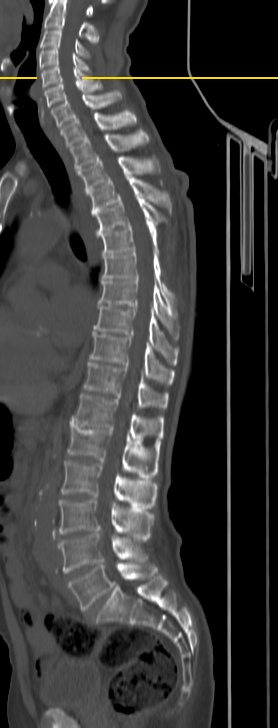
Sagittal CT along the spine; the yellow line, broken over the vertebra, marks the level of the next picture.
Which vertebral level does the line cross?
Level: C5.
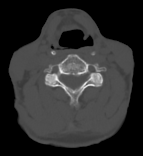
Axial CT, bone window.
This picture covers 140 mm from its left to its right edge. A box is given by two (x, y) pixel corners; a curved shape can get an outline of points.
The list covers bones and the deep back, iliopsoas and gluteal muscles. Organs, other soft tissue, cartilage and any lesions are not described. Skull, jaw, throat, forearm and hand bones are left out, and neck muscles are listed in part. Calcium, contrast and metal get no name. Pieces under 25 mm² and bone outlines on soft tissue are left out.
| Structure | Location |
|---|---|
| C5 | outline (68, 55) (77, 55) (91, 65) (96, 63) (105, 68) (92, 74) (97, 78) (101, 76) (102, 82) (98, 86) (87, 86) (77, 98) (77, 105) (70, 103) (71, 98) (60, 86) (45, 83) (45, 69) |